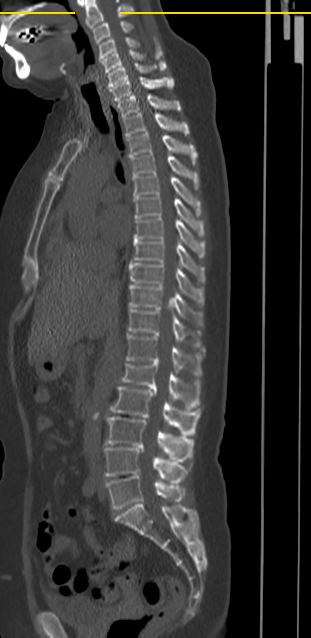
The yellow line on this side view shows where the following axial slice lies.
The slice is at C2.
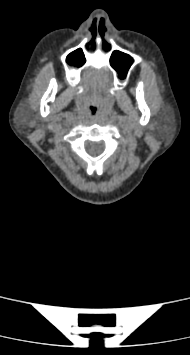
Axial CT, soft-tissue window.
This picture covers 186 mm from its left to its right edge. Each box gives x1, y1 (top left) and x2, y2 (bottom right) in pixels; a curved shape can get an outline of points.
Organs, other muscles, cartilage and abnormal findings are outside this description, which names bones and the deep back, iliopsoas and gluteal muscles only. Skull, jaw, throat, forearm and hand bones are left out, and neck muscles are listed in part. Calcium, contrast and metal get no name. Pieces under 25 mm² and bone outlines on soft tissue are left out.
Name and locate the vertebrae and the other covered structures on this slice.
C2: x1=65 y1=125 x2=118 y2=173